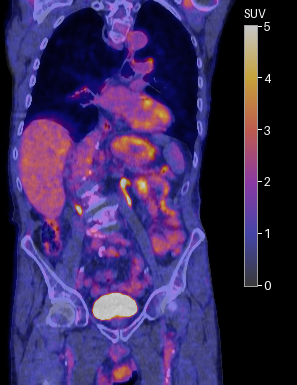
FDG PET/CT, coronal reformat; PET fused with CT.
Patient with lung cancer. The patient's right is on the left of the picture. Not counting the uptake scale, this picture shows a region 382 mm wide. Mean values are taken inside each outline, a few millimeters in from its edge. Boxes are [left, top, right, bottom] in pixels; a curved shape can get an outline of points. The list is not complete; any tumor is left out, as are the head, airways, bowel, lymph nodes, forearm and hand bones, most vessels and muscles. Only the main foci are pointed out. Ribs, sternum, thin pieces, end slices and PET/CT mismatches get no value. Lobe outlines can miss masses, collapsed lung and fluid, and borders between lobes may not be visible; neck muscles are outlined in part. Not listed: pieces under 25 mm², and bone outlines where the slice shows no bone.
The plane lies in the middle of the trunk.
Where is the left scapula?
At [174, 0, 181, 3].
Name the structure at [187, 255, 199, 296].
Left gluteus minimus, SUVmean 0.9.
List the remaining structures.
Left femur: [167, 301, 176, 310]
Pancreas: [126, 163, 148, 173]; SUVmean 1.4, below the liver
Pulmonary artery: [136, 65, 149, 73]; SUVmean 2.0, below the liver
Left ribs: outline 153,0 166,0 166,3 176,12 180,20 175,17 170,11 167,10 163,4 and [135, 5, 138, 10] and [191, 37, 195, 46] and [196, 60, 200, 68] and [197, 77, 201, 87] and [197, 98, 201, 110] and [197, 121, 201, 134] and [193, 153, 196, 166] and [182, 183, 188, 192]
Left iliac vein: [107, 232, 122, 242]; SUVmean 1.9, below the liver
Left iliopsoas: outline 123,202 127,204 130,212 143,230 154,259 160,267 179,257 170,277 162,286 153,284 150,267 142,254 134,230 123,212 and [171, 311, 187, 331]; SUVmean 0.9
Spleen: [153, 134, 183, 173]
Right gluteus medius: [15, 264, 31, 321]; SUVmean 0.8
Left atrium: [100, 88, 140, 117]; SUVmean 2.0, below the liver
Portal and splenic vein: [120, 167, 123, 170]
Right iliopsoas: [42, 230, 80, 289] and [48, 332, 61, 349]; SUVmean 0.8
Left hip bone: outline 194,229 201,230 203,238 187,258 184,272 185,286 182,291 171,295 165,304 162,314 157,315 154,319 144,317 127,340 120,340 121,329 128,327 141,314 154,290 169,284 180,258 189,245; SUVmean 1.1
Left iliac artery: [121, 239, 129, 243] and [145, 269, 148, 273]
Left external iliac vein: [147, 274, 152, 284]
Right iliac artery: [98, 246, 104, 256] and [79, 267, 82, 275]
Right scapula: [34, 0, 71, 24]; SUVmean 1.0
Right gluteus minimus: [29, 258, 43, 314]; SUVmean 0.7
Urinary bladder: [94, 294, 138, 321]; peak above SUV 5, the top of the scale
Myocardium: outline 146,98 153,98 167,107 171,114 169,126 152,133 139,133 127,126 127,120 141,127 149,127 161,120 162,114 159,108 153,104 142,103; SUVmean 2.6, similar to the liver
Left gluteus medius: [196, 250, 207, 291]; SUVmean 0.9
Right common iliac vein: [90, 237, 100, 247]
Right upper lobe: [37, 9, 118, 76]; SUVmean 0.3, well below the liver
Stomach: [109, 135, 151, 164]; SUVmean 2.6, similar to the liver
Right ilium and acetabulum: outline 24,236 30,237 38,256 56,277 64,285 72,288 80,295 92,321 87,322 84,326 78,326 75,324 72,311 69,308 52,303 39,265 21,247 21,241; SUVmean 1.1
Right deep back muscles: [101, 0, 113, 3]
Left humerus: [191, 0, 217, 11]; SUVmean 1.0
Left ventricle: [128, 104, 161, 126]; SUVmean 2.5, similar to the liver
Right femur: [45, 302, 74, 328] and [42, 378, 48, 384]; SUVmean 0.8
Left upper lobe: [134, 2, 196, 145]; SUVmean 0.5, well below the liver
Right ribs: [92, 2, 100, 10] and [106, 16, 110, 22] and [53, 18, 62, 27] and [40, 39, 46, 50] and [33, 60, 38, 69] and [29, 76, 34, 87] and [25, 95, 30, 108] and [18, 121, 22, 134] and [13, 148, 16, 159] and [17, 178, 20, 191]
Liver: [18, 120, 69, 219]; SUVmean 2.5
Aorta: [76, 130, 100, 178] and [128, 32, 146, 50]; SUVmean 2.2, similar to the liver
Vertebrae (parts of six levels): [113, 0, 128, 4] and [100, 2, 116, 13] and [122, 5, 131, 20] and [110, 19, 129, 38] and [110, 35, 122, 43] and [82, 186, 97, 196] and [87, 197, 102, 210] and [93, 206, 116, 226] and [90, 225, 100, 231]; SUVmean 1.5
Right pubic bone: [96, 323, 118, 342]; SUVmean 1.2
Left lower lobe: [166, 130, 173, 134] and [189, 146, 192, 152]
Left kidney: [132, 179, 149, 198]; SUVmean 3.5, above the liver
Right iliac vein: [77, 276, 82, 287]
Right lower lobe: [23, 51, 126, 140]; SUVmean 0.6, well below the liver
Increased uptake in or close to the left kidney lies at [138, 181, 145, 191]; peak above SUV 5, the top of the scale.
Further areas of uptake in the abdomen or pelvis: [120, 178, 128, 191], [76, 206, 80, 213] and [126, 193, 130, 203]; highest among them: peak above SUV 5, the top of the scale.